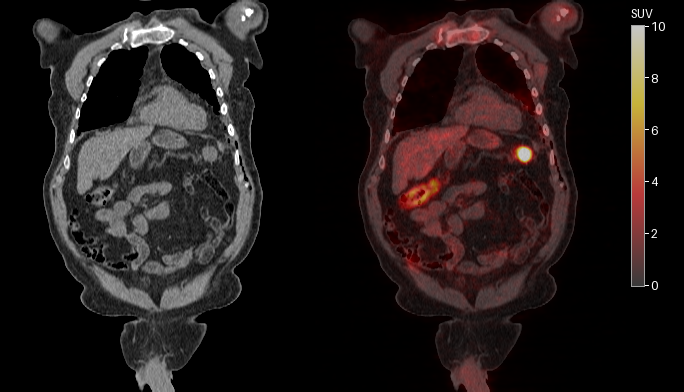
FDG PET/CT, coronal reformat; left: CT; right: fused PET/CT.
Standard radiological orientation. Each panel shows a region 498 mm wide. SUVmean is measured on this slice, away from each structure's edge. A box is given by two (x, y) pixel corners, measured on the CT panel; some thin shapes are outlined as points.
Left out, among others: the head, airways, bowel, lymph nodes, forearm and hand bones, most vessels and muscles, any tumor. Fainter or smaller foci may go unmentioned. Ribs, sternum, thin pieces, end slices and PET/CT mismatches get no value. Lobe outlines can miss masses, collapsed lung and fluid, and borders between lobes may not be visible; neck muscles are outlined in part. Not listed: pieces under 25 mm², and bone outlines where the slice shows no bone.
The plane lies in the front part of the trunk.
Liver, (77, 126)-(153, 194), SUVmean 2.0. Right middle lobe (77, 90)-(136, 134): SUVmean 0.4, well below the liver. Left upper lobe (160, 45)-(219, 113): SUVmean 0.5, well below the liver. The right upper lobe is at (90, 47)-(146, 89), SUVmean 0.4, well below the liver. The stomach is at outline (163, 129) (168, 129) (183, 137) (186, 145) (178, 149) (165, 149) (151, 143) (144, 162) (135, 170) (131, 168) (129, 154) (133, 146) (141, 141) (149, 141) (150, 143) (154, 135), SUVmean 1.6, below the liver. The myocardium is at (178, 103)-(207, 132), SUVmean 1.2, below the liver. Left ventricle, (190, 111)-(203, 127), SUVmean 1.1, below the liver. Right ventricle, (140, 86)-(187, 130), SUVmean 1.2, below the liver. The left humerus is at (241, 8)-(251, 20). Sternum: (130, 26)-(164, 46) and (123, 30)-(126, 40). Right ribs at (112, 45)-(116, 50) and (98, 58)-(104, 65) and (86, 77)-(92, 85) and (82, 94)-(85, 100) and (76, 109)-(79, 117) and (70, 129)-(73, 142) and (63, 156)-(69, 168). Left ribs at (179, 39)-(187, 44) and (196, 53)-(201, 59) and (209, 69)-(214, 78) and (216, 88)-(222, 97) and (220, 103)-(226, 113) and (228, 126)-(233, 134) and (235, 152)-(238, 164).
There is increased uptake outside the named organs at (199, 146)-(216, 162) (peak above SUV 10, the top of the scale). Uptake is also increased at (90, 180)-(123, 205) (peak SUV 6.5 in this picture).